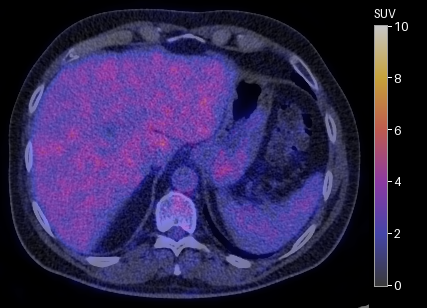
18F-FDG PET/CT, transverse slice; PET fused with CT.
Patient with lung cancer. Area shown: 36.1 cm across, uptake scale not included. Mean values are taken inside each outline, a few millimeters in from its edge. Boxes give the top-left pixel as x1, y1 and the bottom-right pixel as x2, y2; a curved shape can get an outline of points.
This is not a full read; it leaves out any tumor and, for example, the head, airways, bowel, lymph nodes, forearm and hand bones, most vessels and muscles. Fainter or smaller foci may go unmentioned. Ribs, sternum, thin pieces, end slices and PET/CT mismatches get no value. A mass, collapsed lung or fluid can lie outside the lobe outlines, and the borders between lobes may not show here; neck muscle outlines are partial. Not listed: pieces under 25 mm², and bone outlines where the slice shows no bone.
Lower chest and upper abdomen.
[{"structure": "liver", "location": "x1=31 y1=49 x2=241 y2=250", "uptake": "SUVmean 3.1"}, {"structure": "left lower lobe", "location": "x1=204 y1=208 x2=255 y2=258"}, {"structure": "left upper lobe", "location": "x1=292 y1=76 x2=308 y2=89"}, {"structure": "spleen", "location": "x1=216 y1=174 x2=320 y2=252", "uptake": "SUVmean 2.2, below the liver"}, {"structure": "stomach", "location": "x1=192 y1=74 x2=271 y2=185", "uptake": "SUVmean 1.9, below the liver"}, {"structure": "aorta", "location": "x1=172 y1=166 x2=197 y2=192", "uptake": "SUVmean 2.1, below the liver"}, {"structure": "inferior vena cava", "location": "x1=150 y1=154 x2=157 y2=162"}, {"structure": "left deep back muscles", "location": "x1=182 y1=251 x2=238 y2=282", "uptake": "SUVmean 1.1"}, {"structure": "right deep back muscles", "location": "x1=110 y1=251 x2=172 y2=279", "uptake": "SUVmean 1.0"}, {"structure": "vertebrae (parts of two levels)", "location": "x1=156 y1=193 x2=195 y2=233 and x1=155 y1=237 x2=209 y2=255 and x1=175 y1=265 x2=180 y2=273", "uptake": "SUVmean 2.4"}, {"structure": "right ribs", "location": "x1=64 y1=48 x2=77 y2=59 and x1=28 y1=85 x2=43 y2=113 and x1=25 y1=142 x2=30 y2=172 and x1=33 y1=202 x2=54 y2=236 and x1=88 y1=257 x2=120 y2=266"}, {"structure": "left ribs", "location": "x1=292 y1=59 x2=317 y2=90 and x1=325 y1=116 x2=335 y2=142 and x1=322 y1=171 x2=331 y2=199 and x1=279 y1=226 x2=314 y2=259 and x1=225 y1=254 x2=249 y2=267"}]